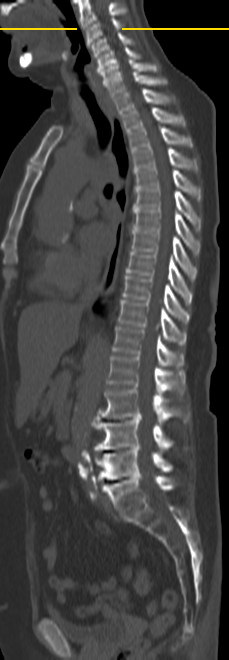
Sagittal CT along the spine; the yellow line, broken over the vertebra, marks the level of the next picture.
The line runs through the body of C3.
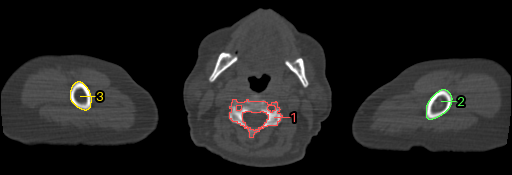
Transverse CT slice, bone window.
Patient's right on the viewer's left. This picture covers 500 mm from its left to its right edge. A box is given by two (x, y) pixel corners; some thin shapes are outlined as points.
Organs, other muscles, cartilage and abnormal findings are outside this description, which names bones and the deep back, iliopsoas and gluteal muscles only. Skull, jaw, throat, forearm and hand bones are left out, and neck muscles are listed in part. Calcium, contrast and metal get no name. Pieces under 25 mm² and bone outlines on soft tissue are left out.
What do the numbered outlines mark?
1: C3 vertebra
2: left humerus
3: right humerus